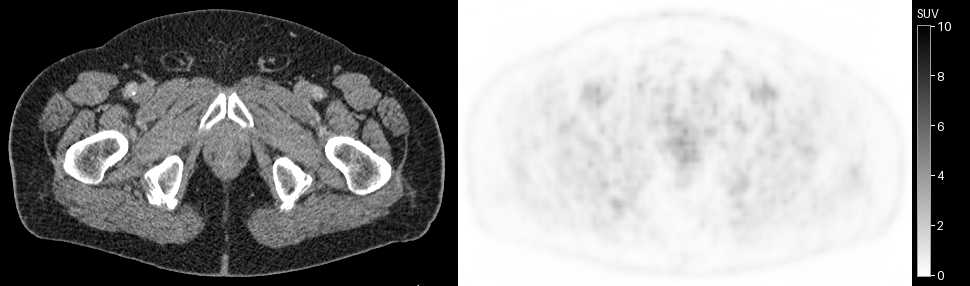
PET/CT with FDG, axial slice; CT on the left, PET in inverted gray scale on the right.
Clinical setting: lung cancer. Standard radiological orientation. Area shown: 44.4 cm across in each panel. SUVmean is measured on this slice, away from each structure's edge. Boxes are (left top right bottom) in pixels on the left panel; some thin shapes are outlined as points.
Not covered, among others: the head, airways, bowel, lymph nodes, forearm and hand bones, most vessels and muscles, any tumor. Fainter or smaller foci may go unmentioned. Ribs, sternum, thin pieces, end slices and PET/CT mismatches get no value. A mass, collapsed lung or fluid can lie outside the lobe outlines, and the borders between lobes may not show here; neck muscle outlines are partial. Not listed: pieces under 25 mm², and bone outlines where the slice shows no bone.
Pelvis.
Left femoral artery at (312 86 322 98). The right femoral artery is at (127 86 136 93). Left femoral vein at (298 83 307 93). Left gluteus maximus, (249 194 391 245), SUVmean 0.7. The right gluteus maximus is at (58 183 200 241), SUVmean 0.7. Left iliopsoas (328 103 356 131): SUVmean 1.0. Right iliopsoas (101 105 126 127): SUVmean 1.1. The left ischium is at (272 157 311 210), SUVmean 1.2. Left pubic bone, (228 92 253 130), SUVmean 1.2. Right ischium (144 155 182 208): SUVmean 1.1. Right pubic bone (198 94 225 133): SUVmean 1.4. Left femur (325 136 390 194): SUVmean 0.8. The right femur is at (64 130 128 183), SUVmean 0.8.